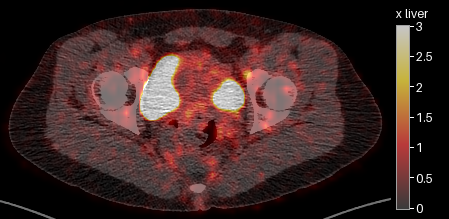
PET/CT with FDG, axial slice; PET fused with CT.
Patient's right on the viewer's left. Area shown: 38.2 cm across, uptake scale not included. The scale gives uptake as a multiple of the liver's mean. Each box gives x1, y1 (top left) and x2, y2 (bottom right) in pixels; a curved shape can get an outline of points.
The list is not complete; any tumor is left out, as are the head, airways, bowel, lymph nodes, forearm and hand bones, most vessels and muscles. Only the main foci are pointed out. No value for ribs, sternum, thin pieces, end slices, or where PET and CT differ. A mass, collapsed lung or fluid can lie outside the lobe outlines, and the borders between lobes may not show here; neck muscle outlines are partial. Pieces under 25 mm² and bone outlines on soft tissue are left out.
Pelvis.
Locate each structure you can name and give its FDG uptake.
Anatomy and uptake:
Left external iliac or femoral artery: x1=249 y1=46 x2=257 y2=56
Right external iliac or femoral artery: x1=131 y1=43 x2=141 y2=51
Left external iliac or femoral vein: x1=240 y1=54 x2=250 y2=70
Right external iliac or femoral vein: x1=140 y1=51 x2=150 y2=64
Left gluteus maximus: outline 332,108 338,109 341,117 341,136 333,145 236,193 223,193 218,188 218,177 243,151 255,143 307,125; about 0.2 x liver
Right gluteus maximus: x1=48 y1=111 x2=176 y2=196; about 0.2 x liver
Left gluteus medius: x1=303 y1=55 x2=334 y2=121; about 0.2 x liver
Right gluteus medius: x1=52 y1=57 x2=76 y2=113; about 0.2 x liver
Left gluteus minimus: x1=295 y1=66 x2=311 y2=114
Right gluteus minimus: x1=74 y1=82 x2=93 y2=110
Left iliopsoas muscle: x1=252 y1=41 x2=290 y2=70; about 0.3 x liver
Right iliopsoas muscle: x1=103 y1=40 x2=136 y2=65; about 0.3 x liver
Left pelvic bone around the acetabulum: x1=246 y1=68 x2=291 y2=133; about 0.6 x liver
Right pelvic bone around the acetabulum: outline 134,66 145,69 148,74 147,84 136,106 137,134 101,113 105,110 103,108 119,106 129,97 132,85 125,72; about 0.6 x liver
Coccyx or lowest sacrum: x1=191 y1=185 x2=204 y2=191
Left femur: x1=263 y1=74 x2=296 y2=109; about 0.3 x liver
Right femur: x1=91 y1=71 x2=128 y2=109; about 0.2 x liver
There is increased uptake at x1=140 y1=55 x2=179 y2=119 and x1=213 y1=79 x2=244 y2=111 (brightest of these: peak above the display maximum of 3 x liver).